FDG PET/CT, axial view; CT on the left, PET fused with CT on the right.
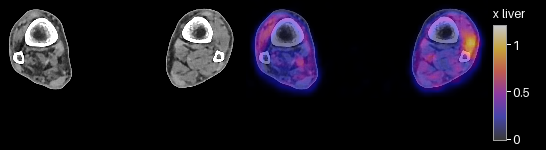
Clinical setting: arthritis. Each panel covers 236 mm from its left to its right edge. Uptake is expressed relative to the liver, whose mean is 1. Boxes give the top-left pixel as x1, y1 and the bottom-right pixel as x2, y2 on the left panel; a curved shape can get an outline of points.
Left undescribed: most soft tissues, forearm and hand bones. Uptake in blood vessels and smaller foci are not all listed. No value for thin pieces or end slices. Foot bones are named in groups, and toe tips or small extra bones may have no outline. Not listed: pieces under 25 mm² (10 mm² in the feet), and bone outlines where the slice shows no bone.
Lower legs.
Left fibula: x1=213 y1=50 x2=225 y2=61. The right fibula is at x1=14 y1=52 x2=23 y2=63. Left tibia, x1=183 y1=16 x2=212 y2=43, mean uptake 0.1 times the liver's. The right tibia is at x1=24 y1=18 x2=57 y2=46, mean uptake 0.1 times the liver's.